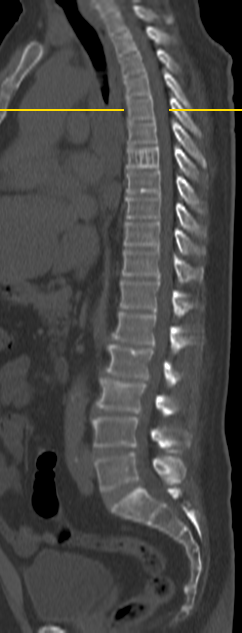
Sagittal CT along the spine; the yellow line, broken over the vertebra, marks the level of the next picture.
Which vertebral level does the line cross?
The line runs through the body of T5.
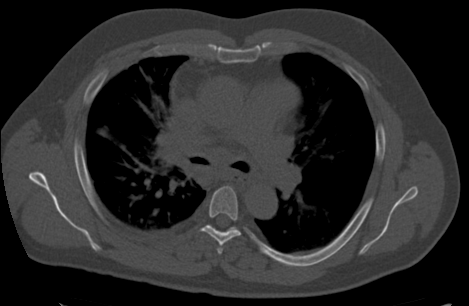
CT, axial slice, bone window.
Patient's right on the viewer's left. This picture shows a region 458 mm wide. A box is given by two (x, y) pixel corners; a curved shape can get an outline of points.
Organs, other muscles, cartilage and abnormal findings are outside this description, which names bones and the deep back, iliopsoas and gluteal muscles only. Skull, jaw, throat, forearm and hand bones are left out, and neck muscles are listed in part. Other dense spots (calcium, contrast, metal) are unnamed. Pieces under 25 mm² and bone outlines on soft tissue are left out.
The T5 vertebra is at (209, 186)-(237, 219) and (200, 225)-(240, 244). Left 4th rib at (345, 65)-(368, 92). Left 5th rib at (375, 125)-(384, 162). The left 6th rib is at outline (371, 199) (356, 232) (336, 252) (313, 264) (278, 261) (261, 251) (244, 228) (278, 253) (307, 256) (330, 245). Right 4th rib at (83, 71)-(106, 104). The right 5th rib is at outline (75, 143) (82, 151) (94, 202) (103, 219) (81, 185) (75, 164). Sternum: (217, 46)-(260, 63). Left scapula at outline (413, 186) (417, 189) (416, 195) (400, 203) (393, 210) (385, 231) (361, 253) (364, 245) (382, 231) (396, 201). The right scapula is at outline (35, 171) (45, 176) (63, 213) (74, 224) (85, 229) (99, 249) (94, 249) (87, 237) (60, 214) (47, 190) (29, 178) (29, 174). Left deep back muscles at (226, 240)-(263, 272). Right deep back muscles: (177, 236)-(214, 262).